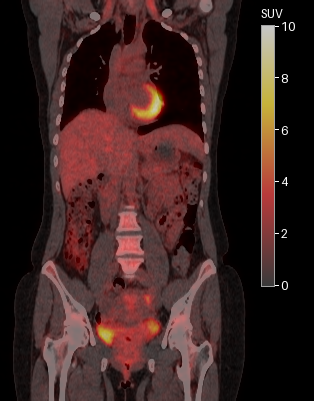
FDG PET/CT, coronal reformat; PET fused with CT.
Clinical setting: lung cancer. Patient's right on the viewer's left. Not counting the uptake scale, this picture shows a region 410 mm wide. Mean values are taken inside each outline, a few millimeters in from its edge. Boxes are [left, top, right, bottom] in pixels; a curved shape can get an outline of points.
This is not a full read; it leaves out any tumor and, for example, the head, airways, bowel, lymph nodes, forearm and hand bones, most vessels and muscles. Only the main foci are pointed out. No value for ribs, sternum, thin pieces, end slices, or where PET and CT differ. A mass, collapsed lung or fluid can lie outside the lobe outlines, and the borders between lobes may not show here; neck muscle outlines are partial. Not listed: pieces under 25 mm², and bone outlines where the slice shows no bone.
The plane lies in the middle of the trunk.
| Structure | Location | Uptake |
|---|---|---|
| urinary bladder | [98, 328, 112, 338] and [151, 324, 157, 333] | peak SUV 8.4 in this picture |
| liver | [58, 111, 135, 198] and [141, 126, 188, 149] | SUVmean 2.3 |
| left lower lobe | [138, 82, 203, 140] | SUVmean 0.5, well below the liver |
| right lower lobe | [60, 111, 79, 128] and [88, 107, 104, 110] | - |
| right middle lobe | [62, 77, 107, 117] | SUVmean 0.4, well below the liver |
| left upper lobe | [142, 21, 198, 96] | SUVmean 0.4, well below the liver |
| right upper lobe | [65, 22, 120, 85] | SUVmean 0.4, well below the liver |
| pancreas | [142, 163, 175, 177] | SUVmean 2.1, similar to the liver |
| spleen | [185, 131, 203, 158] | SUVmean 1.7, below the liver |
| stomach | [140, 144, 179, 166] | SUVmean 1.2, below the liver |
| myocardium | [136, 90, 160, 123] | SUVmean 6.8, well above the liver |
| left atrium | [120, 79, 147, 110] | SUVmean 1.5, below the liver |
| right atrium | [103, 81, 128, 117] | SUVmean 1.2, below the liver |
| left ventricle | [138, 94, 153, 113] | SUVmean 3.8, above the liver |
| aorta | [124, 157, 137, 201] and [123, 43, 146, 57] | SUVmean 1.5, below the liver |
| left iliac vein | outline 138,268 144,270 158,290 160,296 159,306 154,303 151,290 138,280 | SUVmean 1.2, below the liver |
| right iliac vein | outline 113,260 117,264 117,269 109,281 109,286 104,289 101,303 98,304 96,303 96,296 98,292 104,288 108,280 | - |
| inferior vena cava | [110, 165, 121, 211] | SUVmean 1.8, below the liver |
| pulmonary artery | [124, 60, 144, 72] | SUVmean 1.6, below the liver |
| left gluteus medius | [201, 274, 219, 338] | SUVmean 0.5 |
| right gluteus medius | [32, 275, 51, 340] | SUVmean 0.5 |
| left gluteus minimus | [190, 290, 200, 338] | SUVmean 0.8 |
| right gluteus minimus | [48, 283, 64, 334] | SUVmean 0.6 |
| left iliopsoas | outline 141,217 144,217 156,230 157,237 165,251 166,285 177,277 186,277 196,268 195,280 173,303 166,303 161,290 154,284 146,269 145,251 142,244 143,229 140,224 | SUVmean 0.7 |
| right iliopsoas | [59, 229, 114, 306] | SUVmean 0.6 |
| left ilium and acetabulum | outline 207,259 212,260 215,271 208,274 201,281 190,300 188,321 191,329 189,331 176,329 168,335 167,344 165,348 162,348 161,345 166,333 166,326 169,323 169,317 171,316 172,305 190,288 199,274 202,262 | SUVmean 1.3 |
| left inferior pubic (ischiopubic) ramus | [147, 358, 153, 372] | - |
| left acetabulum | [169, 343, 171, 346] | - |
| right ilium and acetabulum | outline 46,260 51,260 62,284 76,301 83,305 90,331 95,341 92,346 83,329 66,327 65,305 63,304 61,292 52,279 47,274 42,273 42,266 | SUVmean 1.3 |
| right inferior pubic (ischiopubic) ramus | [101, 358, 106, 370] | - |
| left clavicle | [162, 9, 170, 16] | - |
| right clavicle | [90, 11, 98, 20] | - |
| left femur | [168, 326, 212, 400] | SUVmean 0.8 |
| right femur | [43, 324, 87, 400] | SUVmean 0.7 |
| left humerus | [199, 0, 211, 12] | - |
| vertebrae (parts of four levels) | [124, 206, 133, 207] and [116, 212, 139, 229] and [116, 236, 142, 254] and [117, 259, 142, 276] | SUVmean 2.8 |
| right ribs | [91, 26, 99, 33] and [77, 39, 81, 46] and [66, 52, 71, 61] and [62, 67, 65, 76] and [61, 82, 64, 91] and [59, 96, 62, 106] and [56, 114, 60, 125] and [53, 135, 57, 143] and [53, 156, 56, 164] and [56, 182, 59, 188] | - |
| left ribs | [161, 22, 170, 29] and [181, 34, 187, 38] and [192, 45, 196, 51] and [197, 58, 200, 65] and [199, 69, 201, 78] and [199, 86, 203, 95] and [201, 103, 204, 113] and [202, 122, 205, 132] and [204, 142, 208, 153] and [204, 171, 205, 181] | - |
Increased uptake in or close to the urinary bladder lies at [97, 324, 122, 344] and [146, 319, 158, 333]; brightest of these: peak SUV 8.4 in this picture.
Further areas of uptake in the abdomen or pelvis: [145, 296, 148, 301]; peak SUV 4.6 in this picture.